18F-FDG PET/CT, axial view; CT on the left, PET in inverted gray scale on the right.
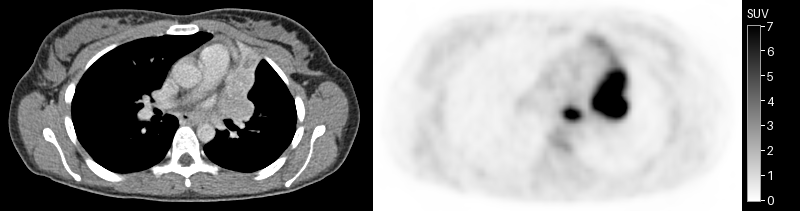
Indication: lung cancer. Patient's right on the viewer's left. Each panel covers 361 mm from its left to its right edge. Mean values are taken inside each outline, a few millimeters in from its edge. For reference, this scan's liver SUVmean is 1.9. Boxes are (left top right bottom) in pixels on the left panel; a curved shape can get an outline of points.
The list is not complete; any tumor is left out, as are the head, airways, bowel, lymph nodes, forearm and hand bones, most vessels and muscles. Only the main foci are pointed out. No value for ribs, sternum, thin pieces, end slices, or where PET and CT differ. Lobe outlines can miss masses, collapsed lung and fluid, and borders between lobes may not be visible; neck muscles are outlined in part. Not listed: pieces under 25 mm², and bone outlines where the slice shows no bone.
Chest.
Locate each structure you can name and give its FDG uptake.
Left lower lobe (204 119 284 171): SUVmean about 0.5, well below the liver. Right lower lobe, (73 107 178 172), SUVmean about 0.5, well below the liver. Right middle lobe (76 81 152 114): SUVmean about 0.5, well below the liver. Left upper lobe, (251 61 295 148), SUVmean about 0.4, well below the liver. Right upper lobe outline 199,32 209,33 210,37 177,57 158,88 123,80 100,80 79,90 76,108 73,108 77,84 105,53 136,39: SUVmean about 0.5, well below the liver. Aorta, (173 63 200 88) and (196 123 215 142), SUVmean about 1.4, below the liver. The main pulmonary artery is at (201 46 226 91), SUVmean about 1.3, below the liver. Pulmonary artery at (239 115 246 118). Left deep back muscles (193 173 223 191): SUVmean about 1.1. Right deep back muscles, (148 173 183 191), SUVmean about 1.0. Left scapula at (286 126 324 185). The right scapula is at (43 129 79 179). Sternum at (168 24 198 34). Vertebra, outline 182,127 192,130 198,141 201,162 216,169 216,174 201,169 189,175 175,171 154,174 157,167 166,166 173,160 174,135, SUVmean about 2.3. Right ribs: (85 46 113 69) and (65 86 73 102) and (67 118 75 143) and (87 161 120 180). The left ribs are at (267 59 287 83) and (296 98 303 120) and (293 129 301 146) and (254 158 283 179).
An area of increased uptake lies in the chest, left of the midline, next to the left upper lobe, covering (219 50 256 120); peak over SUV 7, where the scale ends.